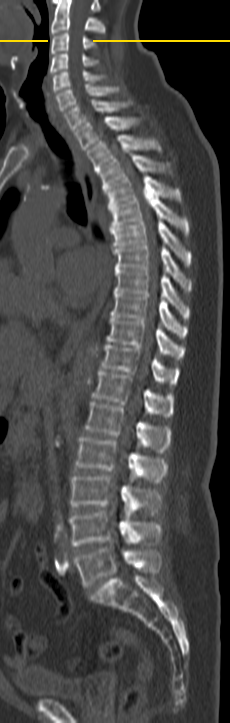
Sagittal CT along the spine; the yellow line, broken over the vertebra, marks the level of the next picture.
The line crosses the C3 vertebral body.
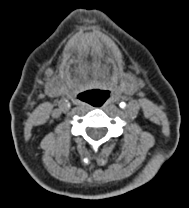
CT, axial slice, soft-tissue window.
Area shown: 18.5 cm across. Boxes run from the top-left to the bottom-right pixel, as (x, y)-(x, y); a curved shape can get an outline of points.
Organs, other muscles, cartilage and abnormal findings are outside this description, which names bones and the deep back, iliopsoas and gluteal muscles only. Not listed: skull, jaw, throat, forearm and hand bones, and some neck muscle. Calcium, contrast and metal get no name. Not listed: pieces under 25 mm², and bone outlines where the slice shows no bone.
The C3 vertebra is at (72, 110)-(125, 150).